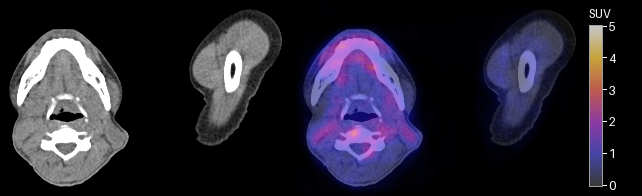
PET/CT with FDG, transverse slice; CT on the left, PET fused with CT on the right.
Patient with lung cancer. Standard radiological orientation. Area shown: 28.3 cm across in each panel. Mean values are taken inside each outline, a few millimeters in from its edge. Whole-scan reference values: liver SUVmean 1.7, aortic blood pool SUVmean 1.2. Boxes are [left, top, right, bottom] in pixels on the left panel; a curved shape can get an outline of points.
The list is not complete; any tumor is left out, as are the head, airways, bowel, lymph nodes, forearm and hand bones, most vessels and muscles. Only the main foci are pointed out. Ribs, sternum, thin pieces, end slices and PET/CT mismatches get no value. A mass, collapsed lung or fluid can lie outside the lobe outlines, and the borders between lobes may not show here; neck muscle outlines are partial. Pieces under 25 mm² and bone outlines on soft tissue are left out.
Level of the middle cervical spine.
| Structure | Location | Uptake |
|---|---|---|
| left humerus | [224, 51, 241, 93] | SUVmean about 0.6 |
| cervical vertebra | [40, 129, 90, 159] | - |